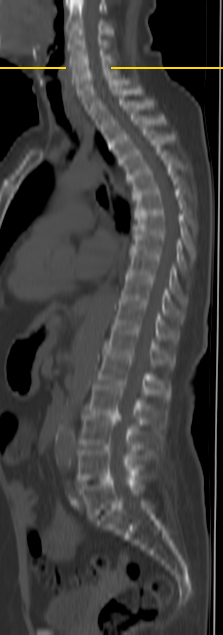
The yellow line on this side view shows where the following axial slice lies.
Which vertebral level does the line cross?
The line crosses the C5 vertebral body.
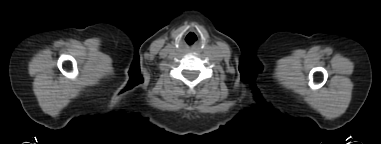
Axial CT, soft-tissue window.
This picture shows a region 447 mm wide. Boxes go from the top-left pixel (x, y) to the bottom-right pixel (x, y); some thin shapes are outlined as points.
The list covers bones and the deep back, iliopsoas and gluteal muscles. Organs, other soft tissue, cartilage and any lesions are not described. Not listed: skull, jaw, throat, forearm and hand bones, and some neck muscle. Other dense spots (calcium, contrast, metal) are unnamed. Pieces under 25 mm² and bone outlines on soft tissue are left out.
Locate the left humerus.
At (309, 66) to (327, 88).
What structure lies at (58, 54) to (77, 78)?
Right humerus.
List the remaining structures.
C5 vertebra: (170, 55) to (213, 88)